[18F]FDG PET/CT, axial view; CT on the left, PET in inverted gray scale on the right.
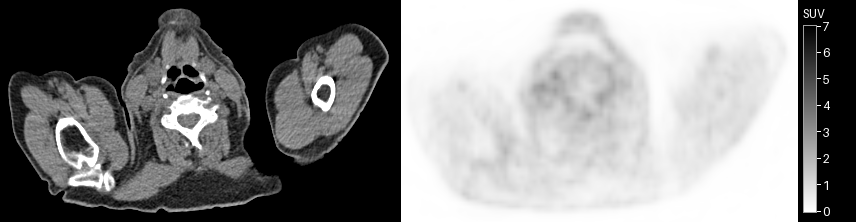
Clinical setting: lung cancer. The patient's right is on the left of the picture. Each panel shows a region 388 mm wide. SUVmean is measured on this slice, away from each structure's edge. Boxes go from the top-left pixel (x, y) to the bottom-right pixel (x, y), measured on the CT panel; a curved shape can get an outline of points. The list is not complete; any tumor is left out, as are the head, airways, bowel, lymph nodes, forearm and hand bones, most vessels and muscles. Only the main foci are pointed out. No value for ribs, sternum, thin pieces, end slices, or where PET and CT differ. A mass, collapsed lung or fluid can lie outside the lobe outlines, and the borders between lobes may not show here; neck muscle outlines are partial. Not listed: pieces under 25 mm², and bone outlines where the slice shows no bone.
The slice passes through the middle of the neck.
[{"structure": "right clavicle", "location": "(103, 172) to (114, 190)"}, {"structure": "left humerus", "location": "(312, 76) to (334, 112)", "uptake": "SUVmean about 0.9"}, {"structure": "right humerus", "location": "(56, 117) to (98, 171)", "uptake": "SUVmean about 0.7"}, {"structure": "right scapula", "location": "(68, 164) to (102, 187)", "uptake": "SUVmean about 0.9"}, {"structure": "cervical vertebrae (parts of two levels)", "location": "(178, 95) to (189, 99) and outline (209, 97) (202, 107) (209, 109) (217, 105) (215, 119) (197, 132) (200, 148) (192, 144) (182, 131) (166, 127) (161, 122) (163, 115) (172, 113) (170, 106) (173, 102) (186, 106) (193, 99) (206, 100)", "uptake": "SUVmean about 1.5"}]